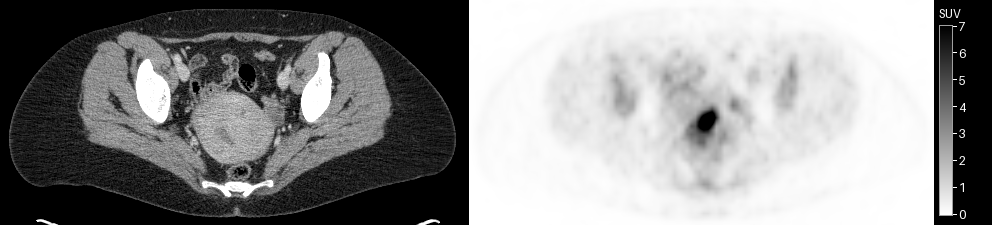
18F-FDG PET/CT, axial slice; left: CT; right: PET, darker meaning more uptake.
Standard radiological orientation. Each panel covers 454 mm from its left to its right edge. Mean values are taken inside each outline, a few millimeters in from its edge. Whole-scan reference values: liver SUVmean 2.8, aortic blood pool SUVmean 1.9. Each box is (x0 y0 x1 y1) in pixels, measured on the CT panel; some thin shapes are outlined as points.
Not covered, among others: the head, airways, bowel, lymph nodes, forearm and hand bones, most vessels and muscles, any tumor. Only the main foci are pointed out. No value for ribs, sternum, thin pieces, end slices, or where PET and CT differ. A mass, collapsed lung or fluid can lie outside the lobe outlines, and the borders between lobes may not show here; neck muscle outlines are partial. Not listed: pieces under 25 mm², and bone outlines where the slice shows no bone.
The slice passes through the pelvis.
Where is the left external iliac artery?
At (284 64 290 72).
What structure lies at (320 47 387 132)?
Left gluteus medius, SUVmean 0.8.
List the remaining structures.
Left iliopsoas: (291 35 334 89); SUVmean 0.8
Left gluteus maximus: outline 383,117 382,131 376,139 324,160 293,182 283,183 281,180 284,169 315,141 355,124; SUVmean 0.6
Right gluteus maximus: outline 86,115 170,147 193,167 199,186 192,186 170,169 125,149 92,139 87,134; SUVmean 0.6
Left external iliac vein: (277 70 288 88)
Right external iliac or femoral artery: (174 55 180 65)
Right gluteus medius: (81 57 120 122); SUVmean 0.8
Right ilium and acetabulum: (137 58 170 122); SUVmean 2.1
Right gluteus minimus: (112 63 143 116); SUVmean 0.7
Right external iliac or femoral vein: (177 64 190 82)
Left ilium: (301 52 331 122); SUVmean 1.9
Left gluteus minimus: (329 50 350 112); SUVmean 0.7
Right iliopsoas: (134 38 174 85); SUVmean 0.8
Sacrum: (201 180 273 196)
Further areas of uptake in the abdomen or pelvis: (222 108 248 142); peak above SUV 7, the top of the scale.